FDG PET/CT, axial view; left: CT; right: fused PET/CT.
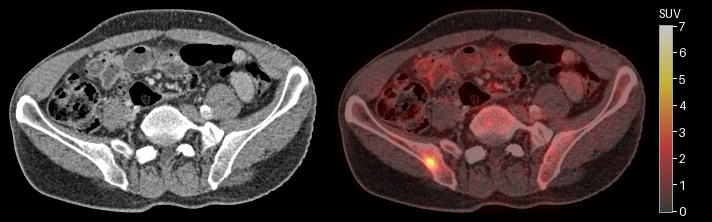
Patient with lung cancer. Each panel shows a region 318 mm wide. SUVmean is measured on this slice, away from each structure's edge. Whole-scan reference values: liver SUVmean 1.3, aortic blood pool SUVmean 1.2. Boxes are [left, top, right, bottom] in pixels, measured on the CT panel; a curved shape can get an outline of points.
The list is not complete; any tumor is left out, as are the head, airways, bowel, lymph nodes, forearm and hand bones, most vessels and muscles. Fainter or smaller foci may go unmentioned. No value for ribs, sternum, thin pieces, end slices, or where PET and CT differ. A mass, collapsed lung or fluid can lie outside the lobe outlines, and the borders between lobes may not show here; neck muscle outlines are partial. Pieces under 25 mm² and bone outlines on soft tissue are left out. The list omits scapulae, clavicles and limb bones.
Pelvis.
On this slice:
- Left iliac artery: [201, 106, 213, 117]
- Right iliac artery: [124, 100, 131, 106]
- Left iliac vein: [181, 104, 203, 122]
- Right iliac vein: [127, 109, 134, 120]
- Left deep back muscles: [172, 161, 205, 194]; SUVmean 0.5
- Right deep back muscles: [130, 161, 162, 194]; SUVmean 0.5
- Left gluteus maximus: [232, 171, 254, 183]
- Left gluteus medius: outline 303,95 308,98 308,110 285,145 251,167 238,167 241,152 290,111; SUVmean 0.6
- Right gluteus medius: outline 29,127 96,164 100,176 70,170 47,156 27,136; SUVmean 0.6
- Left iliopsoas: [206, 86, 282, 128]; SUVmean 0.7
- Right psoas: [101, 101, 128, 126]; SUVmean 0.7
- Right iliacus: [61, 127, 99, 140]
- Left hip bone: outline 293,65 301,66 307,76 295,104 248,139 233,159 226,178 218,183 217,188 211,188 208,176 225,137 253,128 273,112 281,101 288,70; SUVmean 1.3
- Right hip bone: outline 24,94 34,100 43,118 62,133 82,142 103,143 115,164 124,172 127,183 124,190 105,181 101,169 91,159 26,122 18,121 16,105; SUVmean 1.1 outside the focus
- Sacrum: [202, 126, 223, 150] and [110, 140, 132, 158] and [136, 146, 154, 155] and [178, 145, 190, 153]
- Vertebra: [141, 106, 197, 136] and [199, 128, 207, 133] and [145, 154, 154, 161]; SUVmean 1.8
There is a focus of increased uptake in the right hip bone (peak SUV 5.1 in this picture), at [97, 158, 105, 166].